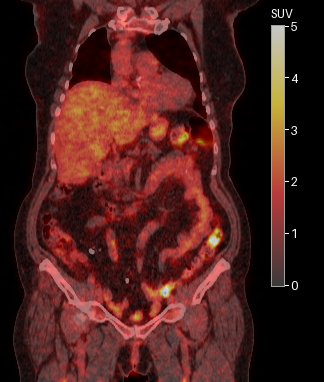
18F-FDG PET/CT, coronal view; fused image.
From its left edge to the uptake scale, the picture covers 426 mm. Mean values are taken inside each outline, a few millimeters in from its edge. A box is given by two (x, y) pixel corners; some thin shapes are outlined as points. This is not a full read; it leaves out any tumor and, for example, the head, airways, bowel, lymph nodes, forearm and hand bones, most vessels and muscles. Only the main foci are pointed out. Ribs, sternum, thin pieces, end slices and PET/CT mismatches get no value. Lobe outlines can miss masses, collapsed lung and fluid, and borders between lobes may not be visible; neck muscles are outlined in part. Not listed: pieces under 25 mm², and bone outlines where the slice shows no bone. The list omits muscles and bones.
The plane lies in the front part of the trunk.
Structures:
- Liver: (55, 81)-(157, 183); SUVmean 2.2
- Right lower lobe: (69, 79)-(75, 87)
- Right middle lobe: (73, 69)-(85, 81) and (97, 79)-(108, 81)
- Left upper lobe: outline (165, 32) (174, 32) (182, 37) (187, 50) (192, 54) (198, 75) (200, 104) (204, 109) (204, 115) (194, 109) (196, 94) (193, 84) (184, 76) (163, 65) (147, 46) (147, 36) (160, 36); SUVmean 0.3
- Right upper lobe: (73, 30)-(108, 78); SUVmean 0.4
- Pancreas: (113, 157)-(130, 184) and (146, 142)-(160, 158) and (123, 195)-(128, 199) and (114, 189)-(117, 194); SUVmean 1.2
- Stomach: (148, 118)-(167, 139); SUVmean 2.3
- Myocardium: outline (167, 71) (176, 73) (189, 82) (189, 100) (182, 108) (163, 108) (155, 100) (150, 89) (150, 82) (157, 75); SUVmean 1.3
- Right atrium: (111, 75)-(123, 87); SUVmean 1.3
- Left ventricle: (160, 77)-(185, 104); SUVmean 1.3
- Right ventricle: (129, 67)-(162, 109); SUVmean 1.7
- Aorta: (111, 43)-(131, 74); SUVmean 1.6
- Left external iliac artery: (169, 294)-(173, 297)
- Right iliac artery: (95, 288)-(100, 293)
- Left external iliac or femoral vein: (167, 296)-(173, 304)
- Right external iliac vein: (97, 294)-(102, 300)
- Portal and splenic vein: (127, 159)-(133, 169) and (141, 150)-(145, 154)
- Pulmonary artery: (136, 52)-(156, 68); SUVmean 1.5
Further areas of uptake in the abdomen or pelvis: (161, 286)-(168, 295) and (209, 236)-(218, 244); highest among them: peak above SUV 5, the top of the scale.